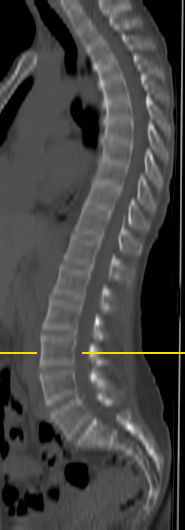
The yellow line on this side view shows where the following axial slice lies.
The slice is at L3.
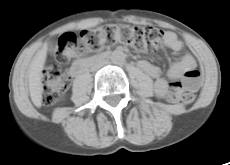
CT, axial slice, soft-tissue window.
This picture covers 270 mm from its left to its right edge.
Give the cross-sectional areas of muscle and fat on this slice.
Skeletal muscle: 112 cm², mean density 28 HU
Subcutaneous fat: 57 cm²
Visceral fat: 33 cm²